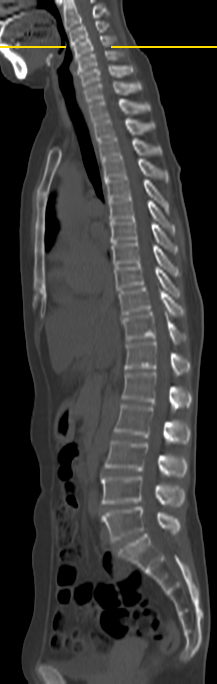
Sagittal CT along the spine; the yellow line, broken over the vertebra, marks the level of the next picture.
The slice is at C4.
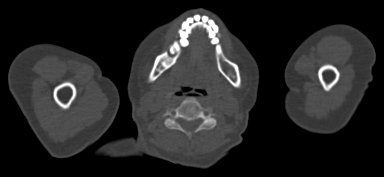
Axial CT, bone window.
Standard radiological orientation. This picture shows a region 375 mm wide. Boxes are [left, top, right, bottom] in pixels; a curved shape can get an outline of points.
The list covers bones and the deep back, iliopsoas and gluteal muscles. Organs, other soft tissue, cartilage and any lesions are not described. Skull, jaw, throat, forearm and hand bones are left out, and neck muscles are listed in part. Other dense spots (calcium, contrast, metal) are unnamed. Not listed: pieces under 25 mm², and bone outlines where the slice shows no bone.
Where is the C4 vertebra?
At [163, 99, 216, 137].
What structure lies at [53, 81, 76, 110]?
Right humerus.
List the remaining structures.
Left humerus: [318, 64, 339, 92]